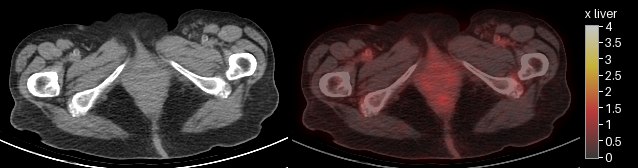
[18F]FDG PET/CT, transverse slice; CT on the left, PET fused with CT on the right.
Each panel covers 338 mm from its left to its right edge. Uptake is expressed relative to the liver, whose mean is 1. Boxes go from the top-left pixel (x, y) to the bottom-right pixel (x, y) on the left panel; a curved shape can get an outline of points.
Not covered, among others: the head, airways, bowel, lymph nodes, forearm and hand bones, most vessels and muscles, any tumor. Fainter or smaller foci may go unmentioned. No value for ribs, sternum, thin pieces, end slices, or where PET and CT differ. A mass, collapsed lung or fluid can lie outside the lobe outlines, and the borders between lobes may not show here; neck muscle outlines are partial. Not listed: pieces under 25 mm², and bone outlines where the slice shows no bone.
Pelvic level.
On this slice:
Left gluteus maximus: (185, 88) to (244, 133); about 0.2 x liver
Right gluteus maximus: (42, 105) to (124, 138); about 0.3 x liver
Right iliopsoas muscle: (53, 65) to (61, 72)
Left ischiopubic ramus and ischium: outline (168, 61) (198, 76) (221, 79) (226, 83) (229, 93) (222, 97) (204, 91); about 0.4 x liver
Right ischiopubic ramus and ischium: outline (125, 63) (117, 76) (98, 93) (84, 114) (72, 115) (69, 106) (75, 94) (97, 87); about 0.5 x liver
Left femur: (227, 53) to (256, 79); about 0.3 x liver
Right femur: (27, 71) to (58, 96); about 0.4 x liver